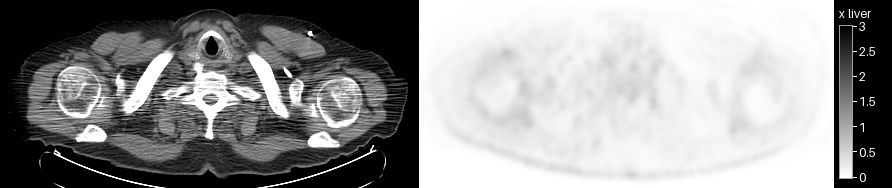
FDG PET/CT, transverse slice; CT on the left, PET in inverted gray scale on the right.
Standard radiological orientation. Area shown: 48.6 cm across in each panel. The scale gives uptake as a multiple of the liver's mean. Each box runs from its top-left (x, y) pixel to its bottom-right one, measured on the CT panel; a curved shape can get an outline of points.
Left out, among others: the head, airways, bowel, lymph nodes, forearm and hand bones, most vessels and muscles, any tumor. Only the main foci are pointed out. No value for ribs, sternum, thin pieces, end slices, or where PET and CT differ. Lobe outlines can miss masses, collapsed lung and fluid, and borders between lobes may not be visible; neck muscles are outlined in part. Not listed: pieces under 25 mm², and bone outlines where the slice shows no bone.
Level of the thoracic inlet.
Left thyroid lobe at (226, 53) to (231, 62). Right thyroid lobe at (189, 52) to (196, 59). The left deep back muscles are at (216, 109) to (239, 136). Right deep back muscles at (177, 107) to (203, 134). Left clavicle: outline (252, 55) (259, 57) (269, 67) (281, 102) (294, 110) (288, 116) (283, 117) (272, 108) (261, 78) (252, 64). Right clavicle at outline (163, 53) (170, 57) (142, 103) (129, 113) (122, 110) (119, 101) (134, 91) (152, 62). Left humerus at (315, 77) to (360, 127). Right humerus: (57, 66) to (100, 117). Left scapula at (290, 82) to (320, 120) and (309, 130) to (338, 146). The right scapula is at (77, 124) to (105, 140) and (94, 96) to (111, 113) and (117, 79) to (123, 88). Vertebrae (parts of two levels): (196, 70) to (224, 80) and outline (201, 82) (220, 84) (229, 94) (239, 99) (238, 103) (226, 105) (216, 112) (210, 127) (211, 138) (206, 136) (209, 123) (205, 112) (195, 104) (181, 103) (177, 99) (178, 96) (192, 94). Right rib at (162, 86) to (185, 98). Left rib at (234, 86) to (260, 99).